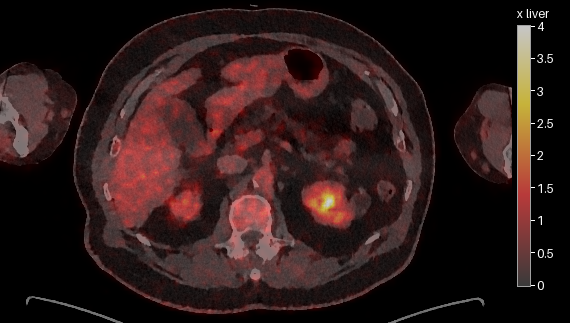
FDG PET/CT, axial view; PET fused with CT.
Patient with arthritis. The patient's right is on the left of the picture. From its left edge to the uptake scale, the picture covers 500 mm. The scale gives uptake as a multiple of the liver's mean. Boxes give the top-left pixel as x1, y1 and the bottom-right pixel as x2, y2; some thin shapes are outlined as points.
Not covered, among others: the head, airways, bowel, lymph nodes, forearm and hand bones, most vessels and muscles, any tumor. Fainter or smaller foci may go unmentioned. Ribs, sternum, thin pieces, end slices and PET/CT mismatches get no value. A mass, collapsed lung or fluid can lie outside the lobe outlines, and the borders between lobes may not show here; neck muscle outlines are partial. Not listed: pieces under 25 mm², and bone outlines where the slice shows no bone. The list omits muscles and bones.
The slice passes through the abdomen.
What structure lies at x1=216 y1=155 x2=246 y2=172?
IVC, about 0.6 x liver.
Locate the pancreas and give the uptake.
Outline 267,104 286,115 288,120 300,124 302,132 312,132 314,142 304,142 288,126 287,120 276,120 274,114 266,123 249,129 239,128 244,117 and x1=305 y1=150 x2=334 y2=168 and x1=235 y1=133 x2=243 y2=143; about 0.2 x liver.
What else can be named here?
Gallbladder: x1=185 y1=109 x2=200 y2=128
Stomach with its contents: x1=206 y1=46 x2=327 y2=116; about 0.5 x liver
Left kidney: x1=302 y1=180 x2=363 y2=228; about 1.5 x liver
Portal or splenic vein: x1=239 y1=129 x2=266 y2=146 and x1=273 y1=137 x2=291 y2=151; about 0.9 x liver
Aorta: x1=252 y1=169 x2=274 y2=188; about 0.9 x liver
Right kidney: x1=170 y1=190 x2=201 y2=220; about 1.3 x liver
Liver: x1=110 y1=67 x2=202 y2=226 and x1=221 y1=54 x2=274 y2=80; mean uptake on this slice 1.0 times the whole liver's mean
On PET there is increased uptake at x1=311 y1=192 x2=334 y2=213, in or next to the left kidney (peak above the display maximum of 4 x liver).